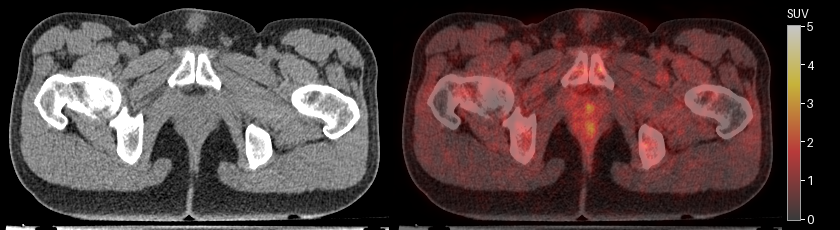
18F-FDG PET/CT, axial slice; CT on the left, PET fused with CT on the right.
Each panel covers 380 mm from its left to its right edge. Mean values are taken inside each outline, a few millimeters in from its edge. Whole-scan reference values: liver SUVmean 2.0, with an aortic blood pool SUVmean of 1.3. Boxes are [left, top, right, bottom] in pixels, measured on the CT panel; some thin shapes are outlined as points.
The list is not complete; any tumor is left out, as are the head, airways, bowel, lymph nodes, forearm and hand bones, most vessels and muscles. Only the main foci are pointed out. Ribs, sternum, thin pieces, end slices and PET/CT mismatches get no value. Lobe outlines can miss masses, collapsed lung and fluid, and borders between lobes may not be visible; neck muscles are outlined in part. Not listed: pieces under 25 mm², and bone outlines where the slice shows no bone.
The slice passes through the pelvis.
Right femoral artery: [118, 42, 127, 50]. Right femoral vein at [127, 45, 137, 55]. The left gluteus maximus is at [222, 136, 363, 191], SUVmean about 0.6. Right gluteus maximus, [25, 122, 166, 189], SUVmean about 0.6. Left iliopsoas [279, 55, 315, 80]: SUVmean about 1.0. The right iliopsoas is at [81, 44, 117, 69], SUVmean about 0.8. The left ischium is at [245, 124, 271, 168], SUVmean about 1.3. Left pubic body, [196, 52, 221, 89], SUVmean about 1.6. Right ischium, [111, 112, 142, 163], SUVmean about 1.3. The right pubic bone is at [168, 51, 193, 86], SUVmean about 1.5. Left femur, [291, 84, 358, 139], SUVmean about 0.6. Right femur [35, 75, 121, 128]: SUVmean about 0.7.